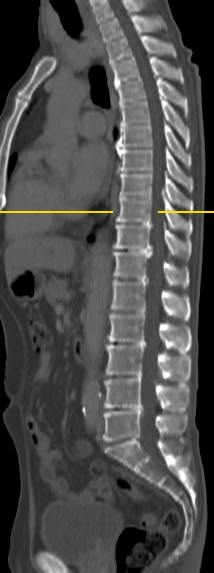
The yellow line on this side view shows where the following axial slice lies.
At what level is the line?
The line runs through the body of T10.
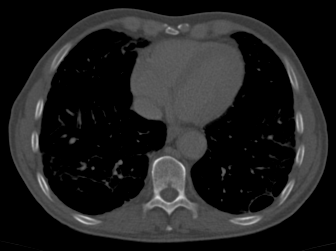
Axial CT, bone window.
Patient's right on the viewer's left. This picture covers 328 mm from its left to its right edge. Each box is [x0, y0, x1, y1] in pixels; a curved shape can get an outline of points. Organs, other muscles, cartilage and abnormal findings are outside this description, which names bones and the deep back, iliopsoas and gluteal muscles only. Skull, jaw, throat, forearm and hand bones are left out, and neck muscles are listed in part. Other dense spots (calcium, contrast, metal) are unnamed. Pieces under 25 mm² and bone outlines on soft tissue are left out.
Structures:
- T10: [143, 157, 197, 217]
- Left rib 6: [286, 61, 297, 89]
- Left rib 7: [295, 113, 302, 132]
- Left rib 8: [295, 146, 304, 166]
- Left rib 9: [278, 181, 293, 205]
- Left rib 10: [229, 217, 259, 225]
- Right rib 6: [51, 44, 68, 71]
- Right rib 7: [35, 100, 42, 119]
- Right rib 8: [32, 132, 37, 151]
- Right rib 9: [38, 173, 51, 200]
- Right rib 10: [75, 215, 100, 223]
- Left paraspinal muscles: [174, 210, 222, 231]
- Right paraspinal muscles: [117, 210, 164, 229]